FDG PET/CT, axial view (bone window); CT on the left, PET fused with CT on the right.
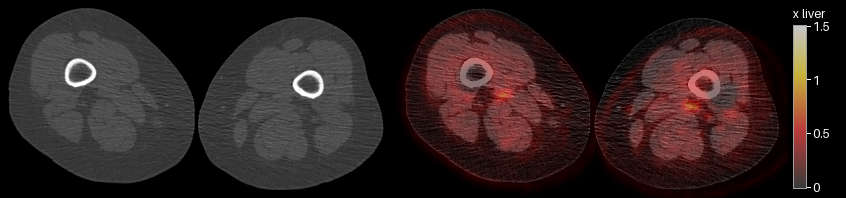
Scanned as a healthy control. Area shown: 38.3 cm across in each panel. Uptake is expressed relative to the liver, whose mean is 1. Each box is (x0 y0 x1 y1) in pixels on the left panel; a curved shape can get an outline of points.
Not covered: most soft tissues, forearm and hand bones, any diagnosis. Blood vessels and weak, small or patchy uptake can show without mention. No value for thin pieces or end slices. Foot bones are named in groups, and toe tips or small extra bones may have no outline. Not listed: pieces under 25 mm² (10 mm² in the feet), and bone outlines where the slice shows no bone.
Thighs.
On this slice:
Left femur: (292 69 324 98); mean uptake 0.3 times the liver's
Right femur: (64 57 96 87); mean uptake 0.1 times the liver's